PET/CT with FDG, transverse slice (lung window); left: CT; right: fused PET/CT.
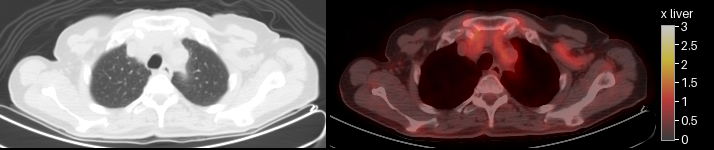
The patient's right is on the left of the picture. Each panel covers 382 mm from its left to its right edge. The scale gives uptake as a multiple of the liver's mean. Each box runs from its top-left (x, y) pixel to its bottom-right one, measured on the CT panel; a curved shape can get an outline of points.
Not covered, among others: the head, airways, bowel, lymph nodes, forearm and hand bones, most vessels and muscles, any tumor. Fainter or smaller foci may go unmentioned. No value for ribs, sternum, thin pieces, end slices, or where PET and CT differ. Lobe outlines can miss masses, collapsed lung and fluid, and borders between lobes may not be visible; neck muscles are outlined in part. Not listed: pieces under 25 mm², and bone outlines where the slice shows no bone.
Chest.
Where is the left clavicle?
At (175, 27) to (183, 33).
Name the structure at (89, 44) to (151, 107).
Right upper lobe, mean uptake 0.2 times the liver's.
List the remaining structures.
Sternum: (135, 16) to (184, 30)
Right ribs: (107, 33) to (122, 49) and (84, 67) to (89, 83) and (135, 91) to (147, 103) and (91, 105) to (106, 113)
Right deep back muscles: (132, 108) to (156, 123); mean uptake 0.3 times the liver's
Right clavicle: (134, 29) to (144, 37)
Left deep back muscles: (165, 106) to (189, 123); mean uptake 0.3 times the liver's
Left ribs: (197, 31) to (215, 50) and (229, 75) to (235, 89) and (207, 105) to (221, 112)
Right scapula: outline (49, 87) (54, 89) (58, 101) (71, 113) (86, 120) (105, 118) (106, 123) (94, 123) (82, 131) (78, 130) (78, 120) (61, 108) (51, 96) (42, 92) (43, 89)
Left upper lobe: (171, 38) to (228, 105); mean uptake 0.2 times the liver's
Vertebrae (parts of two levels): (148, 75) to (172, 93) and (134, 98) to (153, 112) and (152, 99) to (175, 126)
Left scapula: outline (273, 71) (281, 73) (284, 83) (266, 93) (263, 101) (252, 110) (250, 123) (238, 124) (230, 116) (215, 118) (217, 112) (230, 110) (252, 98) (264, 79); mean uptake 0.3 times the liver's